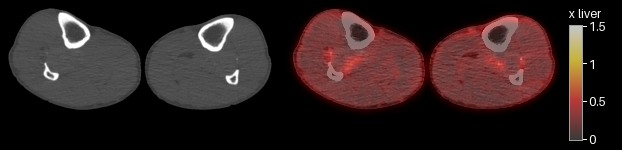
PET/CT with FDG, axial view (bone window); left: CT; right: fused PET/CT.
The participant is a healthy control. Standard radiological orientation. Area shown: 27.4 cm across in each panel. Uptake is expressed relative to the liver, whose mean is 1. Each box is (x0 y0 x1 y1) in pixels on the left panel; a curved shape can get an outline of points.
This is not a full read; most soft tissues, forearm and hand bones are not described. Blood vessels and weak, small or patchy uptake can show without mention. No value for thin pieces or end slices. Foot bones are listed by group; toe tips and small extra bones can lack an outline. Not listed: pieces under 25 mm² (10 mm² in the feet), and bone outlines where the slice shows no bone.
Lower legs.
Left fibula at (225 69 239 85). Right fibula at (43 63 58 81). Left tibia (198 17 234 52): mean uptake 0.1 times the liver's. Right tibia, (57 12 90 49), mean uptake 0.1 times the liver's.